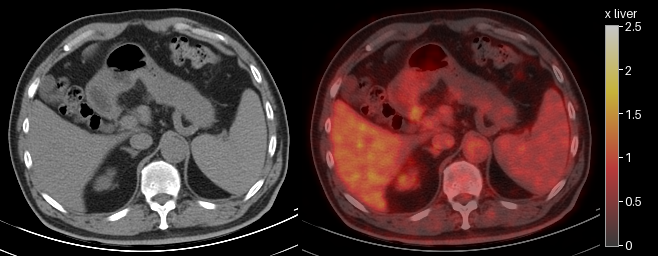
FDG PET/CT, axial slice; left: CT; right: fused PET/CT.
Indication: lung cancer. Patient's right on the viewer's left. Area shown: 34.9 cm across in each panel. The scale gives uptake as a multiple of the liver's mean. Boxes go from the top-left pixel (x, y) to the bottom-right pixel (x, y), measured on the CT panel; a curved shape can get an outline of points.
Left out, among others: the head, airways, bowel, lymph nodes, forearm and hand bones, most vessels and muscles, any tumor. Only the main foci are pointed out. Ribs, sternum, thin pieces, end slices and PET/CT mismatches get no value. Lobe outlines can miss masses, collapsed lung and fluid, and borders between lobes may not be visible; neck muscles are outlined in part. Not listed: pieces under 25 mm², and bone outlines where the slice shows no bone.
Abdominal level.
[{"structure": "right adrenal", "location": "(121, 147) to (138, 158)"}, {"structure": "gallbladder", "location": "(39, 76) to (55, 100)", "uptake": "about 0.5 x liver"}, {"structure": "right kidney", "location": "(95, 169) to (114, 190)"}, {"structure": "liver", "location": "(29, 100) to (130, 212) and (140, 108) to (150, 122) and (81, 43) to (97, 58)", "uptake": "mean uptake on this slice 1.1 times the whole liver's mean"}, {"structure": "spleen", "location": "(192, 90) to (266, 194)", "uptake": "about 0.7 x liver"}, {"structure": "stomach with its contents", "location": "(85, 42) to (215, 127)", "uptake": "about 0.5 x liver"}, {"structure": "aorta", "location": "(161, 137) to (187, 162)", "uptake": "about 0.9 x liver"}, {"structure": "IVC", "location": "(130, 133) to (152, 149)", "uptake": "about 0.8 x liver"}, {"structure": "portal or splenic vein", "location": "(120, 115) to (135, 128)"}, {"structure": "left paraspinal muscles", "location": "(169, 205) to (227, 227)", "uptake": "about 0.4 x liver"}, {"structure": "right paraspinal muscles", "location": "(109, 210) to (158, 231)", "uptake": "about 0.4 x liver"}, {"structure": "vertebra", "location": "(142, 162) to (179, 201) and outline (170, 202) (174, 207) (169, 209) (165, 214) (166, 227) (161, 228) (160, 214) (152, 209) (151, 206) (153, 204) (163, 206)", "uptake": "about 0.7 x liver"}, {"structure": "right ribs", "location": "(29, 78) to (38, 96) and (23, 118) to (27, 132) and (24, 151) to (30, 167) and (42, 194) to (65, 211) and (108, 209) to (127, 220)"}, {"structure": "left ribs", "location": "(251, 66) to (260, 81) and (266, 102) to (272, 119) and (269, 137) to (276, 155) and (245, 180) to (262, 199) and (200, 202) to (215, 208)"}]